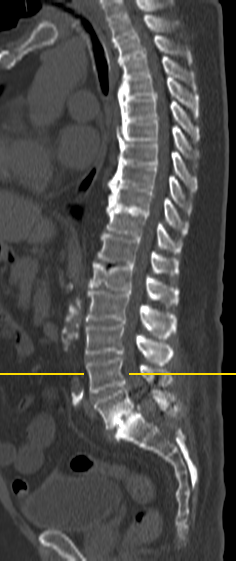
Sagittal CT along the spine; the yellow line, broken over the vertebra, marks the level of the next picture.
The slice is at L4.
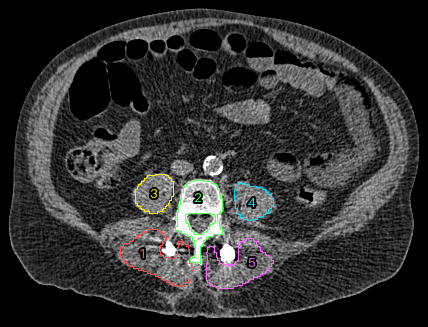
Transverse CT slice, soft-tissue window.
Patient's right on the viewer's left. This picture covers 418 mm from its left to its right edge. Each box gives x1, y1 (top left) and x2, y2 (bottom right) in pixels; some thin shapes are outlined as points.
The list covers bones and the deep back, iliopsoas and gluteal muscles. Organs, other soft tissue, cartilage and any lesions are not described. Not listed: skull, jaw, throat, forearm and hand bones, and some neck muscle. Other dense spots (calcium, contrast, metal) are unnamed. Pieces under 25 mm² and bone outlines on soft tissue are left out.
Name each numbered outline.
1: right deep back muscles
2: L4 vertebra
3: right psoas
4: left psoas
5: left deep back muscles